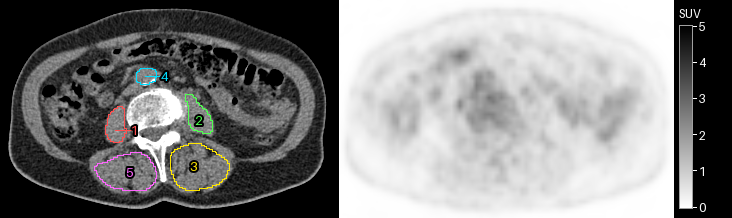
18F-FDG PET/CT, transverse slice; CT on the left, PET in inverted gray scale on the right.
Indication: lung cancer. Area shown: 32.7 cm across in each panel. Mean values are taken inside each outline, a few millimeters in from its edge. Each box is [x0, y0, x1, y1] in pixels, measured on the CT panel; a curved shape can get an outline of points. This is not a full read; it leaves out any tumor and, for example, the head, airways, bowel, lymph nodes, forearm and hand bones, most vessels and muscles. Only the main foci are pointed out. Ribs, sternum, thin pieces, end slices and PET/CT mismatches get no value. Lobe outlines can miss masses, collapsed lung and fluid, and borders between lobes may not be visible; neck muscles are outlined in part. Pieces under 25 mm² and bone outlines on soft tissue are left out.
The slice passes through the abdomen.
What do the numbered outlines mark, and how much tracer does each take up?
1: right psoas muscle, mean SUV 0.9
2: left psoas muscle, mean SUV 0.9
3: left paraspinal muscles, mean SUV 0.7
4: aorta, mean SUV 1.9
5: right paraspinal muscles, mean SUV 0.8
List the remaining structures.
Vertebrae (parts of two levels): [127, 89, 181, 181] and [171, 132, 179, 141]; mean SUV 1.9